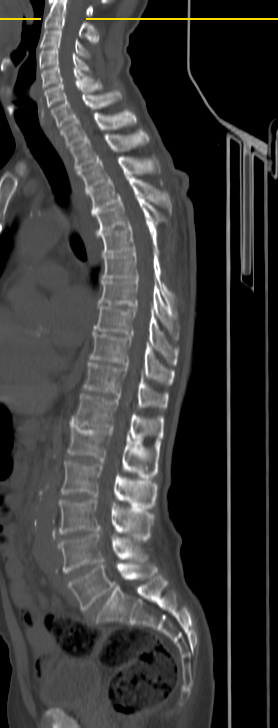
The yellow line on this side view shows where the following axial slice lies.
The line runs through the body of C2.
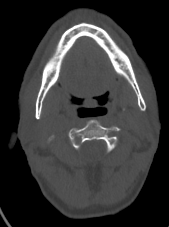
CT, axial slice, bone window.
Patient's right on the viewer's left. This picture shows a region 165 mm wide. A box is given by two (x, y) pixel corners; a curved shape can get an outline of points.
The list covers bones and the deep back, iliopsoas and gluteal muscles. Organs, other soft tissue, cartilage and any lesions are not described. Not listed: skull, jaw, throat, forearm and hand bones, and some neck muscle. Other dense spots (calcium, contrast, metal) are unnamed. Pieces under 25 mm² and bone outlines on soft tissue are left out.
On this slice:
- C2 vertebra: (69, 121)-(118, 150)